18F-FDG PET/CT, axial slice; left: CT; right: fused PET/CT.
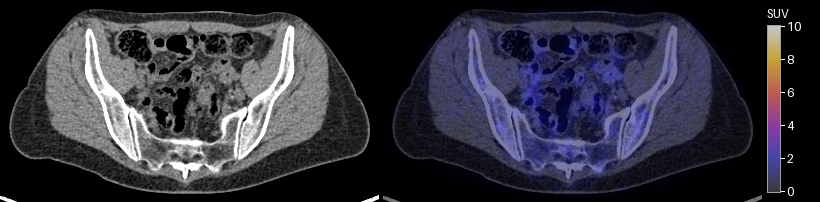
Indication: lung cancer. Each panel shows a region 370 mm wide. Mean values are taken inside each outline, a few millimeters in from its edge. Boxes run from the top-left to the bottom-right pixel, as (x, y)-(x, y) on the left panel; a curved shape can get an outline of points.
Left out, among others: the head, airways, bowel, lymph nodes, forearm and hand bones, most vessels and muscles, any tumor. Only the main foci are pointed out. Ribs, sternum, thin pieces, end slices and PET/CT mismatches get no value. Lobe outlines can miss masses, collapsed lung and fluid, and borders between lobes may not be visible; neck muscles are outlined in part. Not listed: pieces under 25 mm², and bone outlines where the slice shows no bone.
The slice passes through the pelvis.
Right iliac artery: (136, 68)-(143, 76). Left iliac vein: (232, 88)-(245, 101). The right iliac vein is at (136, 77)-(145, 88). Left deep back muscles at (193, 171)-(206, 178). Right deep back muscles: (155, 166)-(180, 179). The left gluteus maximus is at outline (316, 106) (322, 108) (322, 122) (312, 133) (238, 168) (264, 143) (297, 125), SUVmean about 0.5. The right gluteus maximus is at outline (52, 103) (126, 152) (142, 171) (133, 170) (100, 148) (59, 130) (52, 119), SUVmean about 0.5. Left gluteus medius, outline (310, 40) (317, 43) (323, 55) (325, 93) (317, 104) (275, 133) (267, 134) (275, 112) (306, 77), SUVmean about 0.7. Right gluteus medius outline (64, 37) (69, 38) (69, 76) (103, 118) (105, 130) (98, 130) (77, 114) (50, 101) (47, 80) (53, 49): SUVmean about 0.7. Left gluteus minimus outline (296, 34) (305, 34) (309, 38) (305, 71) (297, 87) (278, 101) (278, 95) (293, 76): SUVmean about 0.7. Right gluteus minimus outline (76, 32) (83, 42) (83, 71) (97, 97) (97, 105) (90, 101) (73, 74) (72, 46): SUVmean about 0.8. The left iliopsoas is at (239, 28)-(285, 94), SUVmean about 0.6. Right iliopsoas (93, 25)-(134, 90): SUVmean about 0.7. Left ilium, outline (289, 26) (294, 32) (291, 79) (275, 97) (262, 137) (245, 156) (238, 158) (239, 137) (247, 117) (244, 108) (248, 108) (253, 98) (272, 84) (280, 70) (284, 37), SUVmean about 1.2. Right ilium outline (87, 29) (91, 29) (94, 35) (101, 73) (129, 108) (128, 124) (134, 149) (131, 156) (113, 139) (98, 95) (87, 79): SUVmean about 1.2. Sacrum, (130, 111)-(245, 178), SUVmean about 1.2.